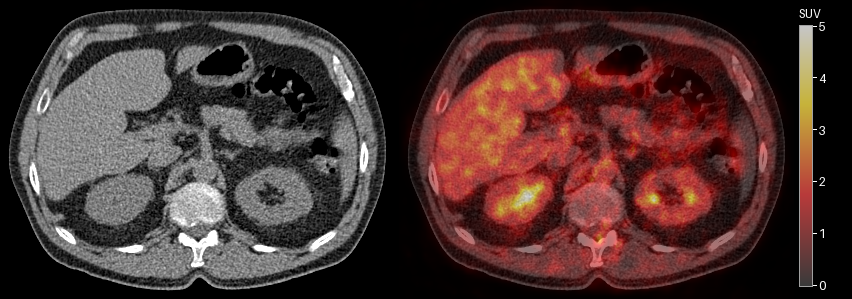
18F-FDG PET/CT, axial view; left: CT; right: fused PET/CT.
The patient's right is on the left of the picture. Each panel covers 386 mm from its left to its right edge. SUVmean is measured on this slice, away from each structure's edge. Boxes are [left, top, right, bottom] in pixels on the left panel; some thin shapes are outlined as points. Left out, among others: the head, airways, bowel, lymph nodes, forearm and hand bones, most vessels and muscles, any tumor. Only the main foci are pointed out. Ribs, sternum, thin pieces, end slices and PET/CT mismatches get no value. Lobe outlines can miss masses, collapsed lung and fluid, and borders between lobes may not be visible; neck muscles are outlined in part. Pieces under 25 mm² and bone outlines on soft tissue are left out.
Abdominal level.
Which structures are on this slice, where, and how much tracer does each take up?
The left adrenal gland is at [224, 149, 241, 159]. Right adrenal gland at [145, 162, 158, 171]. The left kidney is at [235, 166, 312, 224], SUVmean about 1.9, similar to the liver. Right kidney, [85, 174, 152, 224], SUVmean about 2.6, above the liver. Liver, [36, 48, 172, 201] and [175, 45, 211, 73], SUVmean about 1.9. Pancreas, [201, 105, 264, 147], SUVmean about 1.3, below the liver. The spleen is at [332, 112, 355, 201]. Stomach, [193, 42, 254, 85], SUVmean about 0.7, well below the liver. The aorta is at [193, 159, 217, 181], SUVmean about 1.9, similar to the liver. The inferior vena cava is at [149, 145, 180, 165], SUVmean about 1.3, below the liver. Portal and splenic vein [133, 122, 178, 138] and [221, 129, 234, 141]: SUVmean about 1.2, below the liver. The left deep back muscles are at [205, 242, 286, 276], SUVmean about 0.9. Right deep back muscles, [110, 243, 189, 275], SUVmean about 1.0. Vertebrae (parts of two levels): [209, 231, 217, 242] and [179, 234, 184, 239] and [182, 237, 212, 265]. Right ribs at [38, 89, 49, 113] and [30, 165, 38, 194] and [56, 228, 75, 244] and [121, 245, 143, 251]. The left ribs are at [344, 83, 354, 101] and [361, 143, 366, 171] and [310, 232, 334, 250] and [253, 245, 274, 251].
Increased uptake in or close to the right kidney lies at [116, 190, 134, 205]; peak over SUV 5, where the scale ends.